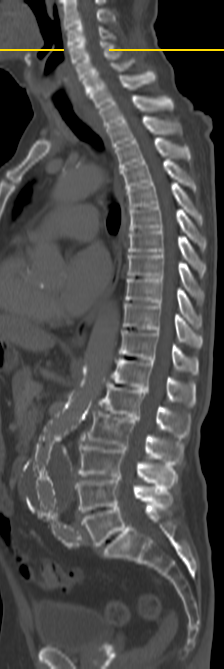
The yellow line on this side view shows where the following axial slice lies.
The line runs through the body of C4.
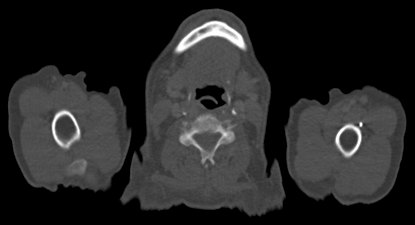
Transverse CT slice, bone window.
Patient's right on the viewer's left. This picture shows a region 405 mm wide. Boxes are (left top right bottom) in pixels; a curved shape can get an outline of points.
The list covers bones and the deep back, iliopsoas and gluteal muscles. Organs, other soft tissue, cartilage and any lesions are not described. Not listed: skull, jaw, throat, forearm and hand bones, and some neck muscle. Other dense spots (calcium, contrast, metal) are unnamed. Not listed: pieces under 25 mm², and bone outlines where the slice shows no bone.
The C4 vertebra is at (179 115 235 163). Part of C5 at (196 145 208 152). The left humerus is at (334 123 361 158). The right humerus is at (51 109 80 150). The right scapula is at (67 159 86 174).